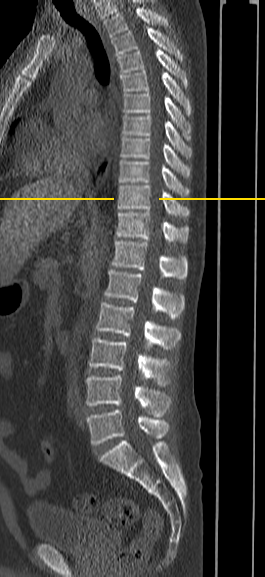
The yellow line on this side view shows where the following axial slice lies.
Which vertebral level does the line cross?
Level: T10.
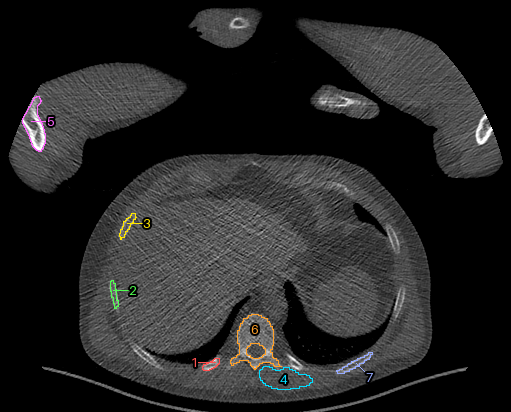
Transverse CT slice, bone window.
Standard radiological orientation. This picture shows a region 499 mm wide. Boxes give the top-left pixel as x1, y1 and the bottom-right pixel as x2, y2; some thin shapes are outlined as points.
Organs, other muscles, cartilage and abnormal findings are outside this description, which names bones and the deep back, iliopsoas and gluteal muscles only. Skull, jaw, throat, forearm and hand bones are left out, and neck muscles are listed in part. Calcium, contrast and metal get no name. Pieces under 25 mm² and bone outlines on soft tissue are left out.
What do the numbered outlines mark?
1: right 10th rib
2: right 8th rib
3: right 7th rib
4: left deep back muscles
5: right humerus
6: T10 vertebra
7: left 9th rib
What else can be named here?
Left 7th rib: x1=387 y1=224 x2=398 y2=252
Left 8th rib: x1=394 y1=284 x2=404 y2=317
Left 10th rib: x1=287 y1=355 x2=304 y2=370
Right 9th rib: x1=131 y1=343 x2=161 y2=368
Left humerus: x1=475 y1=115 x2=492 y2=145
Right deep back muscles: x1=200 y1=364 x2=250 y2=388